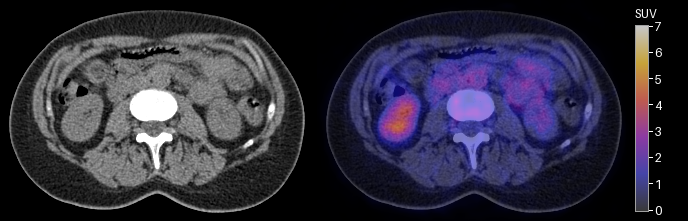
[18F]FDG PET/CT, axial view; CT on the left, PET fused with CT on the right.
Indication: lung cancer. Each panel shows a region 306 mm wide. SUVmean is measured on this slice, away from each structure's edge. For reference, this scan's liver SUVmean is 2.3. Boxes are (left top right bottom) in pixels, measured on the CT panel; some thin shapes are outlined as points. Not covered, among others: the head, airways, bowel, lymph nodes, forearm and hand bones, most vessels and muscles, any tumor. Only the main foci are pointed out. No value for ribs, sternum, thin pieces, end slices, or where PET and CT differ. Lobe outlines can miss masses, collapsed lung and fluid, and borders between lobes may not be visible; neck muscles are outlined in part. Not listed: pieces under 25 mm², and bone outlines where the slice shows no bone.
Abdominal level.
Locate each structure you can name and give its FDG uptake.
| Structure | Location | Uptake |
|---|---|---|
| left kidney | (207 105 240 139) | - |
| right kidney | (62 94 103 141) | mean SUV 3.2, above the liver |
| aorta | (152 68 169 87) | mean SUV 2.0, similar to the liver |
| IVC | (135 79 146 87) | - |
| left paraspinal muscles | (164 142 218 182) | mean SUV 0.7 |
| right paraspinal muscles | (90 145 151 184) | mean SUV 0.7 |
| left psoas muscle | (181 99 204 133) | mean SUV 1.0 |
| right psoas muscle | (107 102 127 133) | mean SUV 0.8 |
| vertebra | (130 91 177 119) and outline 162,133 171,134 172,138 162,142 158,148 158,167 156,167 152,148 146,142 138,141 136,136 146,134 154,139 | - |
| left ribs | (269 103 274 116) and (244 141 252 145) | - |
On PET there is increased uptake at (74 120 86 130) and (84 109 89 115), in or next to the right kidney (brightest of these: SUV up to 4.8 here).